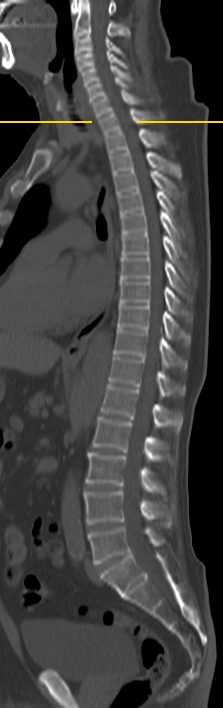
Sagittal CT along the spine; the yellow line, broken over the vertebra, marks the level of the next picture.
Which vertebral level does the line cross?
The line runs through the body of T1.
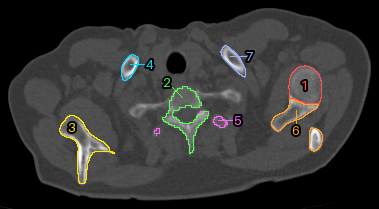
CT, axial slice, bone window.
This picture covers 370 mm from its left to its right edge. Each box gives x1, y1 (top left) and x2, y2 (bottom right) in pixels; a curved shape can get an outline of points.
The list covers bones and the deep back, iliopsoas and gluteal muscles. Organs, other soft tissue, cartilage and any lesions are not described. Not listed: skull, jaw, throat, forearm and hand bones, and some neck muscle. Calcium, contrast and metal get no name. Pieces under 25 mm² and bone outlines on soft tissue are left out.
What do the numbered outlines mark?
1: left humerus
2: T1
3: right scapula
4: right clavicle
5: T2
6: left scapula
7: left clavicle
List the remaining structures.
Left rib 1: x1=220 y1=90 x2=239 y2=101
Right rib 1: x1=129 y1=103 x2=153 y2=118
Left paraspinal muscles: x1=196 y1=126 x2=219 y2=152
Right paraspinal muscles: x1=157 y1=130 x2=182 y2=155